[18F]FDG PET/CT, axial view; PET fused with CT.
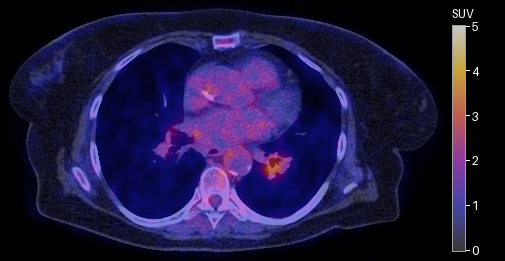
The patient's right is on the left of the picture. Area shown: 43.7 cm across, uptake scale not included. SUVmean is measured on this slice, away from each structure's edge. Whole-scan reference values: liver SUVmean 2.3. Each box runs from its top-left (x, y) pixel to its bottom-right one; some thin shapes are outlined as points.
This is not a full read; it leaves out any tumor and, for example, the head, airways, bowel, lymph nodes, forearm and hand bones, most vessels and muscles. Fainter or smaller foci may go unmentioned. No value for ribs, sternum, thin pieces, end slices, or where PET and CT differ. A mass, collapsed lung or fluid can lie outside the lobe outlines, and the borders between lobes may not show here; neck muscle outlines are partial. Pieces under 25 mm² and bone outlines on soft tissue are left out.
Thoracic level.
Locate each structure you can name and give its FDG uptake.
[{"structure": "left lower lobe", "location": "(236, 142) to (334, 217)", "uptake": "SUVmean 0.8, well below the liver"}, {"structure": "right lower lobe", "location": "(96, 130) to (204, 218) and (175, 135) to (189, 143)", "uptake": "SUVmean 0.7, well below the liver"}, {"structure": "right middle lobe", "location": "(96, 59) to (192, 140)", "uptake": "SUVmean 0.6, well below the liver"}, {"structure": "left upper lobe", "location": "(264, 46) to (340, 155)", "uptake": "SUVmean 0.6, well below the liver"}, {"structure": "right upper lobe", "location": "(125, 44) to (197, 68)"}, {"structure": "myocardium", "location": "(256, 84) to (298, 128)", "uptake": "SUVmean 1.0, below the liver"}, {"structure": "left atrium", "location": "(198, 109) to (264, 146)", "uptake": "SUVmean 1.7, below the liver"}, {"structure": "right atrium", "location": "(182, 70) to (204, 108)", "uptake": "SUVmean 1.5, below the liver"}, {"structure": "right ventricle", "location": "(236, 58) to (277, 88)", "uptake": "SUVmean 1.5, below the liver"}, {"structure": "aorta", "location": "(205, 72) to (243, 105) and (224, 146) to (252, 177)", "uptake": "SUVmean 1.7, below the liver"}, {"structure": "left deep back muscles", "location": "(218, 216) to (255, 234)", "uptake": "SUVmean 1.1"}, {"structure": "right deep back muscles", "location": "(178, 215) to (209, 234)", "uptake": "SUVmean 1.4"}, {"structure": "left scapula", "location": "(344, 183) to (355, 192)"}, {"structure": "right scapula", "location": "(73, 167) to (89, 189)"}, {"structure": "sternum", "location": "(213, 34) to (237, 48)"}, {"structure": "vertebrae (parts of two levels)", "location": "(198, 167) to (244, 220) and (187, 210) to (195, 217) and (205, 213) to (223, 226)", "uptake": "SUVmean 1.9"}, {"structure": "right ribs", "location": "(115, 50) to (140, 69) and (90, 96) to (101, 118) and (90, 142) to (100, 177) and outline (196, 189) (200, 196) (198, 201) (178, 222) (158, 226) (141, 225) (121, 209) (139, 218) (165, 218) (182, 209)"}, {"structure": "left ribs", "location": "(299, 55) to (320, 71) and (336, 89) to (346, 108) and (336, 135) to (345, 161) and outline (324, 184) (326, 188) (318, 202) (301, 217) (288, 223) (268, 224) (251, 220) (230, 197) (233, 189) (255, 213) (283, 219) (305, 207)"}]
Focal uptake in the chest, left of the midline, next to the left lower lobe, at (266, 167) to (275, 171): peak SUV 3.2 in this picture.